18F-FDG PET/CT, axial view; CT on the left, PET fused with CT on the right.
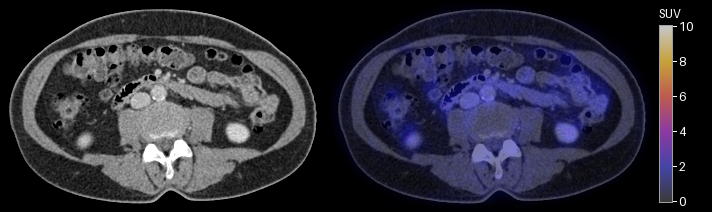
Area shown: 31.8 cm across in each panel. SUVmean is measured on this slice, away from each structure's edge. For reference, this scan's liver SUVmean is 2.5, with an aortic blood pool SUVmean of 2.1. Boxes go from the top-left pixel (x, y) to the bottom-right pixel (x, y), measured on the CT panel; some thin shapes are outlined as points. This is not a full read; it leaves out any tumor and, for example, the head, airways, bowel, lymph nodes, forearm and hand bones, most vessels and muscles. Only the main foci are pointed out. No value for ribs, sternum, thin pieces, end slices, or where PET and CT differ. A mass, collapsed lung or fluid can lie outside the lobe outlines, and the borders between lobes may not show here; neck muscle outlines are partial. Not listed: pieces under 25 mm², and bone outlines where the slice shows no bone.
The slice passes through the abdomen.
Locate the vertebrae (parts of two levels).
At (175, 139) to (191, 155) and (143, 144) to (156, 161) and outline (175, 147) (182, 149) (183, 155) (169, 161) (173, 174) (171, 177) (167, 177) (166, 164) (162, 161) (149, 160) (149, 156) (150, 153) (157, 150) (162, 153) (164, 159) (169, 158) (170, 152).
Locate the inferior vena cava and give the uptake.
At (130, 92) to (149, 108); SUVmean about 1.9, below the liver.
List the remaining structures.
Left kidney: (226, 122) to (248, 141)
Right psoas: (118, 109) to (137, 145); SUVmean about 0.9
Aorta: (150, 86) to (166, 100)
Right deep back muscles: (106, 158) to (162, 191); SUVmean about 0.8
Left psoas: (189, 107) to (211, 140); SUVmean about 0.9
Left deep back muscles: (177, 150) to (229, 188); SUVmean about 0.8
Right kidney: (78, 133) to (91, 146)